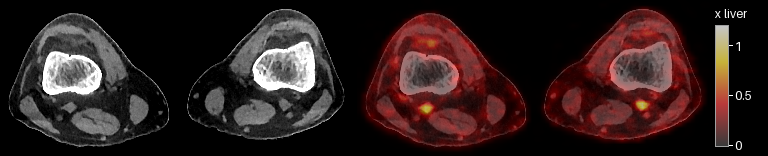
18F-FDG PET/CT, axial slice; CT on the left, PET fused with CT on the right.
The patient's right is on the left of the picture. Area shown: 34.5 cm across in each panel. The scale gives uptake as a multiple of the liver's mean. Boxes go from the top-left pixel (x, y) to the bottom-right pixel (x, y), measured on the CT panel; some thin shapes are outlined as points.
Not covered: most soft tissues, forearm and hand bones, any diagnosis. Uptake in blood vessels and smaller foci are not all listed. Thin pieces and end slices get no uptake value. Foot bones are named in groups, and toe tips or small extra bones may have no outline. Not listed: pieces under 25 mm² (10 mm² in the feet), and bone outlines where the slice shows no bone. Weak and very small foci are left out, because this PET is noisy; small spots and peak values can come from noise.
At or near the knees.
[{"structure": "left femur", "location": "(253, 40) to (314, 91)", "uptake": "mean uptake 0.1 times the liver's"}, {"structure": "right femur", "location": "(42, 51) to (101, 94)", "uptake": "mean uptake 0.1 times the liver's"}]